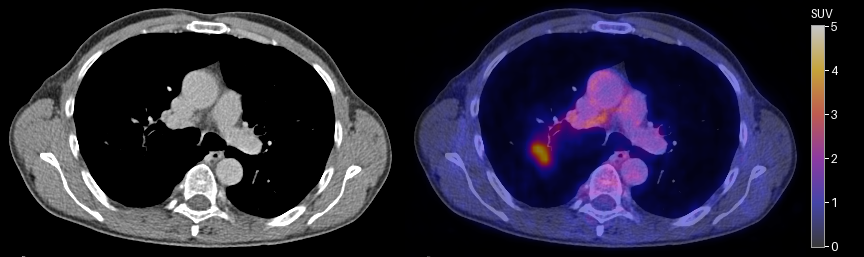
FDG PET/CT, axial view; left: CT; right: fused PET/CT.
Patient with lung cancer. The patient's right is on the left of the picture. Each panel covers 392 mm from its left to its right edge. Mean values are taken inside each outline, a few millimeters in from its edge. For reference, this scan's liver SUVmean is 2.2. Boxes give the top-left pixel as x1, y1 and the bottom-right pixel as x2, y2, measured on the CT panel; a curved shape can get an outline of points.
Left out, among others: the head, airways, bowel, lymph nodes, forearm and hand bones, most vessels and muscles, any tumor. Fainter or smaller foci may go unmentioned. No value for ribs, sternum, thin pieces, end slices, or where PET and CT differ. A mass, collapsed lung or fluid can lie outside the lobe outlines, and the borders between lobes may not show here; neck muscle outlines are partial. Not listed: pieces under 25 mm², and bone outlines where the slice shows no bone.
The slice passes through the chest.
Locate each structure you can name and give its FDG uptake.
[{"structure": "left lower lobe", "location": "x1=226 y1=148 x2=324 y2=218", "uptake": "SUVmean about 0.4, well below the liver"}, {"structure": "right lower lobe", "location": "x1=98 y1=146 x2=207 y2=207", "uptake": "SUVmean about 0.4, well below the liver"}, {"structure": "left upper lobe", "location": "x1=212 y1=35 x2=334 y2=165", "uptake": "SUVmean about 0.3, well below the liver"}, {"structure": "right upper lobe", "location": "x1=74 y1=32 x2=219 y2=182", "uptake": "SUVmean about 0.4 outside the focus, well below the liver"}, {"structure": "aorta", "location": "x1=181 y1=71 x2=217 y2=107 and x1=215 y1=157 x2=242 y2=185", "uptake": "SUVmean about 1.7, below the liver"}, {"structure": "pulmonary artery", "location": "x1=211 y1=89 x2=259 y2=151", "uptake": "SUVmean about 1.8, below the liver"}, {"structure": "left deep back muscles", "location": "x1=201 y1=219 x2=239 y2=238", "uptake": "SUVmean about 0.8"}, {"structure": "right deep back muscles", "location": "x1=152 y1=215 x2=190 y2=234", "uptake": "SUVmean about 0.8"}, {"structure": "left scapula", "location": "outline 351,166 357,166 360,170 346,180 337,201 328,210 309,222 315,214 323,211 339,195 345,174"}, {"structure": "right scapula", "location": "outline 43,153 51,153 54,156 72,194 80,203 97,212 101,219 87,211 68,193 60,172 54,165 41,157"}, {"structure": "sternum", "location": "x1=190 y1=21 x2=226 y2=33"}, {"structure": "vertebrae (parts of two levels)", "location": "outline 197,165 210,169 216,183 214,205 233,215 233,221 212,214 195,222 187,214 174,210 180,205 197,212 212,207 205,194 195,193 187,199 184,196 188,172 and x1=192 y1=225 x2=197 y2=234", "uptake": "SUVmean about 1.8"}, {"structure": "right ribs", "location": "x1=78 y1=52 x2=100 y2=76 and x1=66 y1=100 x2=73 y2=116 and x1=71 y1=135 x2=79 y2=157 and outline 83,172 90,175 97,187 105,195 106,202 113,206 114,210 104,205 95,196 84,181 and x1=166 y1=198 x2=177 y2=208"}, {"structure": "left ribs", "location": "x1=314 y1=65 x2=334 y2=91 and x1=334 y1=123 x2=340 y2=145 and x1=317 y1=169 x2=331 y2=193 and x1=219 y1=191 x2=224 y2=199 and x1=268 y1=206 x2=304 y2=225"}]
A focus of increased uptake lies in the right upper lobe, at x1=127 y1=144 x2=143 y2=163; peak SUV 4.2 in this picture.